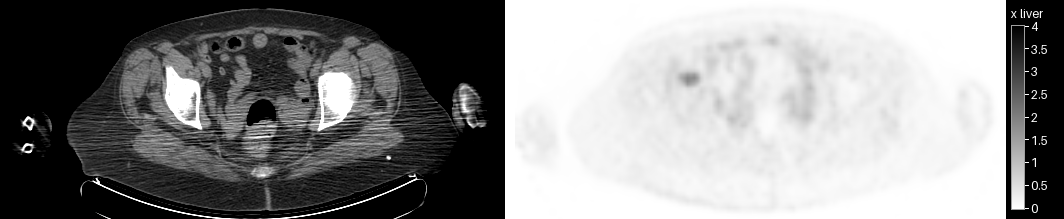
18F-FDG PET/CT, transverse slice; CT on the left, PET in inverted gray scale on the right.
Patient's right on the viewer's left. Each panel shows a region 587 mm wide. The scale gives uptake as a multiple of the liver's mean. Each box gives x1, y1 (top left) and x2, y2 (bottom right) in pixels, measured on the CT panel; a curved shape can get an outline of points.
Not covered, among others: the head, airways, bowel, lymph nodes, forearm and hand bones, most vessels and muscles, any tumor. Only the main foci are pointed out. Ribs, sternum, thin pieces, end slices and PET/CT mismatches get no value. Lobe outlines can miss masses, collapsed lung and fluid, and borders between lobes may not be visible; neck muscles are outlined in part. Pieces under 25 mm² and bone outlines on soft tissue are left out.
Pelvis.
| Structure | Location | Uptake |
|---|---|---|
| left external iliac or femoral artery | x1=315 y1=60 x2=320 y2=67 | - |
| right external iliac or femoral artery | x1=197 y1=61 x2=203 y2=67 | - |
| left external iliac or femoral vein | x1=310 y1=65 x2=318 y2=77 | - |
| right external iliac or femoral vein | x1=201 y1=65 x2=210 y2=77 | - |
| left gluteus maximus | x1=291 y1=119 x2=399 y2=177 | about 0.3 x liver |
| right gluteus maximus | x1=134 y1=125 x2=237 y2=181 | about 0.3 x liver |
| left gluteus medius | x1=373 y1=60 x2=395 y2=117 | about 0.3 x liver |
| right gluteus medius | x1=121 y1=67 x2=148 y2=122 | about 0.4 x liver |
| left gluteus minimus | x1=357 y1=60 x2=373 y2=113 | about 0.3 x liver |
| right gluteus minimus | x1=146 y1=63 x2=174 y2=120 | about 0.4 x liver |
| left iliopsoas muscle | x1=323 y1=44 x2=351 y2=70 | about 0.3 x liver |
| right iliopsoas muscle | x1=165 y1=49 x2=199 y2=79 | about 0.5 x liver |
| left iliac bone and acetabulum | x1=318 y1=73 x2=353 y2=130 | about 0.3 x liver |
| right iliac bone and acetabulum | x1=166 y1=66 x2=200 y2=129 | about 0.5 x liver |
| coccyx or lowest sacrum | x1=256 y1=168 x2=269 y2=176 | - |
| left femur | x1=329 y1=85 x2=355 y2=102 | - |